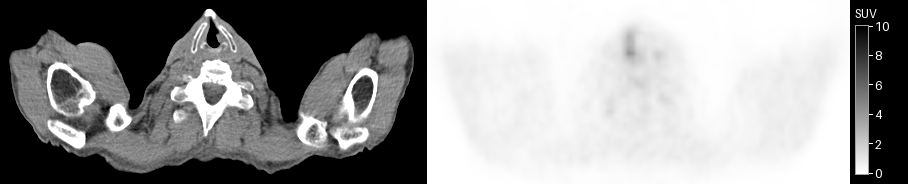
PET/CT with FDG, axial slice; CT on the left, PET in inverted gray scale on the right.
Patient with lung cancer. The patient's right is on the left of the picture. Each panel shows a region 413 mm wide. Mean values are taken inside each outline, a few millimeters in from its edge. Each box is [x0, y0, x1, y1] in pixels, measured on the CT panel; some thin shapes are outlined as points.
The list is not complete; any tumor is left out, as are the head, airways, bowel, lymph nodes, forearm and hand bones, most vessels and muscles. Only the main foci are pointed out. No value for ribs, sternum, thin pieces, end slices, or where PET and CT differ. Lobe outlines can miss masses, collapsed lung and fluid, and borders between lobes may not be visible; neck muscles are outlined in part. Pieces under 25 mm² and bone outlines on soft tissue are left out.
The slice passes through the thoracic inlet.
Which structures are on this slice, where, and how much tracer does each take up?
[{"structure": "left deep back muscles", "location": "[213, 113, 238, 147]", "uptake": "SUVmean 0.7"}, {"structure": "right deep back muscles", "location": "[174, 107, 200, 146]", "uptake": "SUVmean 0.7"}, {"structure": "left clavicle", "location": "[297, 114, 326, 145]", "uptake": "SUVmean 0.3"}, {"structure": "right clavicle", "location": "[105, 104, 131, 130]", "uptake": "SUVmean 0.4"}, {"structure": "left humerus", "location": "[334, 67, 377, 126]", "uptake": "SUVmean 0.6"}, {"structure": "right humerus", "location": "[47, 62, 94, 118]", "uptake": "SUVmean 0.4"}, {"structure": "left scapula", "location": "[333, 119, 367, 149]", "uptake": "SUVmean 0.6"}, {"structure": "right scapula", "location": "[48, 118, 84, 148]", "uptake": "SUVmean 0.5"}, {"structure": "vertebrae (parts of four levels)", "location": "[204, 60, 229, 70] and outline 201,68 214,76 223,76 230,71 233,82 249,82 252,89 241,87 240,93 222,98 228,90 226,84 202,81 199,89 188,86 187,81 179,78 184,74 198,77 and outline 187,87 201,90 204,101 211,107 234,94 249,96 252,104 247,109 225,104 205,135 204,122 196,104 190,99 179,103 171,98 174,88 184,90 and [174, 111, 184, 121]", "uptake": "SUVmean 1.0"}]
A focus of increased uptake lies in the lower neck, near the midline, at [199, 46, 207, 56]; peak SUV 4.1 in this picture.